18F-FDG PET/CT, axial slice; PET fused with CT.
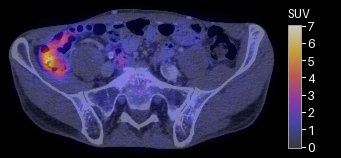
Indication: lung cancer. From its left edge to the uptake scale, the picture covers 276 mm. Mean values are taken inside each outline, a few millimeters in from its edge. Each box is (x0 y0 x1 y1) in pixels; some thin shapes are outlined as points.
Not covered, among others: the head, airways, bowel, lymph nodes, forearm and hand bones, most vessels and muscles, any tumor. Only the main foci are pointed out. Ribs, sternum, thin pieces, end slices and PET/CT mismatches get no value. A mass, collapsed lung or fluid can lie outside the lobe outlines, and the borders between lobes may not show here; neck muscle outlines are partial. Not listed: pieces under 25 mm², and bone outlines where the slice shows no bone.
The slice passes through the pelvis.
[{"structure": "right iliac artery", "location": "(107 53 113 58)"}, {"structure": "left iliac vein", "location": "(162 65 180 79)"}, {"structure": "right iliac vein", "location": "(101 62 112 76)"}, {"structure": "left deep back muscles", "location": "(142 125 169 145)", "uptake": "SUVmean 0.6"}, {"structure": "right deep back muscles", "location": "(107 123 133 144)", "uptake": "SUVmean 0.5"}, {"structure": "left gluteus maximus", "location": "(196 122 227 138)"}, {"structure": "left gluteus medius", "location": "outline 264,49 269,53 270,67 257,95 240,109 212,124 202,125 199,119 208,103 246,76", "uptake": "SUVmean 0.6"}, {"structure": "right gluteus medius", "location": "outline 14,63 69,103 78,114 78,125 68,124 39,107 22,87", "uptake": "SUVmean 0.6"}, {"structure": "left iliopsoas", "location": "(178 39 246 87)", "uptake": "SUVmean 0.7"}, {"structure": "right iliopsoas", "location": "(37 46 103 90)", "uptake": "SUVmean 0.7"}, {"structure": "left ilium", "location": "outline 250,25 263,29 254,61 204,102 193,123 189,141 183,145 174,144 174,119 187,105 194,88 215,88 241,67 247,53", "uptake": "SUVmean 1.0"}, {"structure": "right ilium", "location": "outline 21,36 26,37 29,58 37,73 65,93 83,91 84,101 97,114 103,128 100,144 93,144 82,133 82,120 73,102 45,84 11,55 14,40", "uptake": "SUVmean 0.8"}, {"structure": "sacrum", "location": "(85 68 190 119) and (121 113 157 129)", "uptake": "SUVmean 1.2"}]
There is also increased uptake at (42 49 61 70) (peak SUV 6.5 in this picture), outside the named organs.